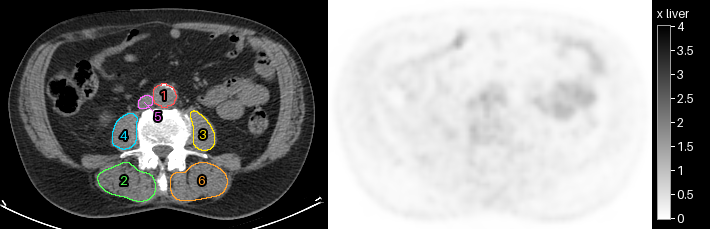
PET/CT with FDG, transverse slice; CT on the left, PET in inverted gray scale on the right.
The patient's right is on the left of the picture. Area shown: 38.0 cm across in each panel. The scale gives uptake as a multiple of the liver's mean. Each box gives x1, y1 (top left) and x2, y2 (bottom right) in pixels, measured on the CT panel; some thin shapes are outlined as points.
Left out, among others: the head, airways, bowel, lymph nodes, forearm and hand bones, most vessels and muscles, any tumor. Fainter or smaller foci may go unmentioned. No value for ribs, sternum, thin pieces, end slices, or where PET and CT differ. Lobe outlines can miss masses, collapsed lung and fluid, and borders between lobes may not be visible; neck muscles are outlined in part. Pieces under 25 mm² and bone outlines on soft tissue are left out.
The slice passes through the abdomen.
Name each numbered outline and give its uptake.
1: aorta, mean uptake 0.8 times the liver's
2: right deep back muscles, mean uptake 0.3 times the liver's
3: left psoas, mean uptake 0.3 times the liver's
4: right psoas, mean uptake 0.4 times the liver's
5: inferior vena cava
6: left deep back muscles, mean uptake 0.3 times the liver's
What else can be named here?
Vertebrae (parts of two levels): x1=121 y1=110 x2=206 y2=169 and x1=148 y1=159 x2=156 y2=167 and x1=168 y1=160 x2=178 y2=169 and x1=160 y1=177 x2=165 y2=189; mean uptake 0.6 times the liver's